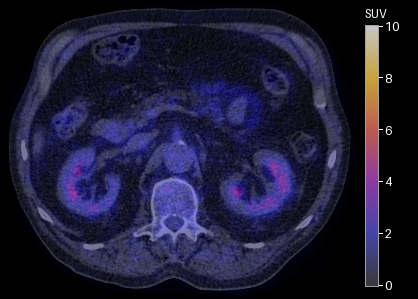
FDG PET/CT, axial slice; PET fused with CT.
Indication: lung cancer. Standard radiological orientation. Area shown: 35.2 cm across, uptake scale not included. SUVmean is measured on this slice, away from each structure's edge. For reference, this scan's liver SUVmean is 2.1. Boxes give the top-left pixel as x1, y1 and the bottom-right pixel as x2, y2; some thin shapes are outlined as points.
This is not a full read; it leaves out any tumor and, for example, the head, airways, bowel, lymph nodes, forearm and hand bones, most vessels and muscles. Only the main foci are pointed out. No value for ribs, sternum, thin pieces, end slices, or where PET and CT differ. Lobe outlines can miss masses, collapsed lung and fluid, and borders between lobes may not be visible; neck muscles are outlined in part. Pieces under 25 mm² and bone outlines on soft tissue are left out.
Abdominal level.
On this slice:
- Left adrenal gland: x1=211 y1=142 x2=221 y2=145
- Left kidney: x1=219 y1=149 x2=290 y2=215; SUVmean about 2.2, similar to the liver
- Right kidney: x1=57 y1=148 x2=119 y2=215; SUVmean about 2.2, similar to the liver
- Liver: x1=31 y1=133 x2=43 y2=155
- Pancreas: outline 166,89 184,89 186,93 193,89 202,94 204,104 213,106 222,114 224,124 230,126 229,132 220,130 208,119 208,114 191,105 189,99 174,98 154,105 147,111 149,119 138,127 125,124 133,106; SUVmean about 0.8, well below the liver
- Aorta: x1=163 y1=142 x2=195 y2=172; SUVmean about 1.8, similar to the liver
- Inferior vena cava: x1=128 y1=133 x2=150 y2=148; SUVmean about 1.5, below the liver
- Portal and splenic vein: x1=148 y1=103 x2=193 y2=118
- Left deep back muscles: x1=182 y1=239 x2=259 y2=276; SUVmean about 0.9
- Right deep back muscles: x1=86 y1=240 x2=167 y2=273; SUVmean about 0.8
- Vertebra: x1=134 y1=179 x2=210 y2=241; SUVmean about 1.8
- Right ribs: x1=21 y1=142 x2=27 y2=159 and x1=38 y1=208 x2=52 y2=222 and x1=84 y1=243 x2=104 y2=249
- Left ribs: x1=316 y1=102 x2=326 y2=108 and x1=328 y1=151 x2=335 y2=168 and x1=294 y1=216 x2=310 y2=230 and x1=243 y1=243 x2=262 y2=247